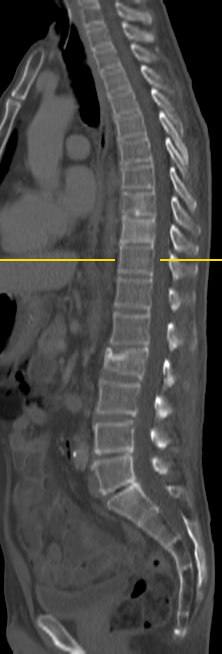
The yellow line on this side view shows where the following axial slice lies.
The line runs through the body of T11.
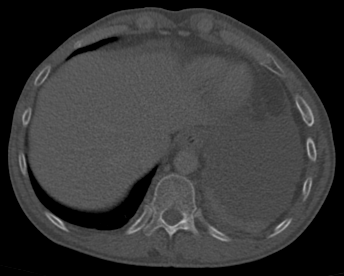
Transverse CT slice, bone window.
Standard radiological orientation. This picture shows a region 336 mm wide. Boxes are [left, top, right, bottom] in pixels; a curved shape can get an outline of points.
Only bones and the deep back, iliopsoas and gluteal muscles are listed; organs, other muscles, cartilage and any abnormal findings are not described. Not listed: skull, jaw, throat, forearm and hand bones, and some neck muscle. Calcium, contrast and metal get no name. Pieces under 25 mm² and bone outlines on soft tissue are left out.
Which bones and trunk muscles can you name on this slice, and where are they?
Labeled structures:
T11: [143, 175, 198, 235]
Left rib 6: [268, 60, 282, 74]
Left rib 7: [296, 93, 313, 120]
Left rib 8: [306, 138, 316, 160]
Left rib 9: [303, 178, 311, 198]
Left rib 10: [269, 218, 291, 237]
Left rib 11: [208, 226, 230, 241] and [195, 211, 202, 220]
Right rib 7: [35, 66, 50, 85]
Right rib 8: [23, 107, 30, 125]
Right rib 9: [18, 153, 25, 174]
Right rib 10: [45, 212, 67, 231]
Right rib 11: [126, 206, 150, 234]
Left paraspinal muscles: [175, 235, 231, 258]
Right paraspinal muscles: [114, 232, 165, 252]